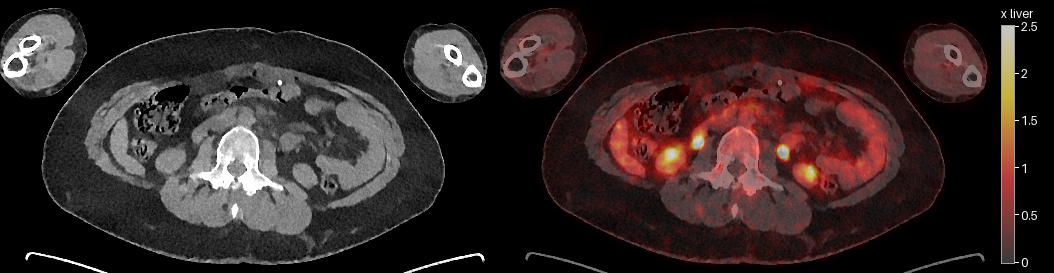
PET/CT with FDG, axial view; CT on the left, PET fused with CT on the right.
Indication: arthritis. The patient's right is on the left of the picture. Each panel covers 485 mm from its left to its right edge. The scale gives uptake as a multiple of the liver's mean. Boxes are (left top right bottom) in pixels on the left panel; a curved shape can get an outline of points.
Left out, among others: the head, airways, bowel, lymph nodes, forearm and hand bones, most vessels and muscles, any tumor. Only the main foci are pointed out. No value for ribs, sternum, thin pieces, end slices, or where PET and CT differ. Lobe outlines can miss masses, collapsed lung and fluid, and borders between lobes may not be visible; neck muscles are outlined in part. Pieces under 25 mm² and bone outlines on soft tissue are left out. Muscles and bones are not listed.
The slice passes through the abdomen.
[{"structure": "left kidney", "location": "(293 164 315 185)"}, {"structure": "right kidney", "location": "(156 149 185 171)", "uptake": "mean uptake 1.8 times the liver's"}, {"structure": "liver", "location": "(110 120 143 174)", "uptake": "mean uptake on this slice 1.0 times the whole liver's mean"}, {"structure": "aorta", "location": "(238 107 254 125)"}, {"structure": "inferior vena cava", "location": "(221 117 232 125)"}]
On PET there is increased uptake at (308 167 314 176), in or next to the left kidney (peak above 2.5 times the liver's mean, the top of the scale). Increased uptake in or close to the right kidney lies at (166 149 176 159); peak above 2.5 times the liver's mean, the top of the scale.
There is also increased uptake at (277 146 288 158) and (193 136 203 148) (highest among them: peak above 2.5 times the liver's mean, the top of the scale).